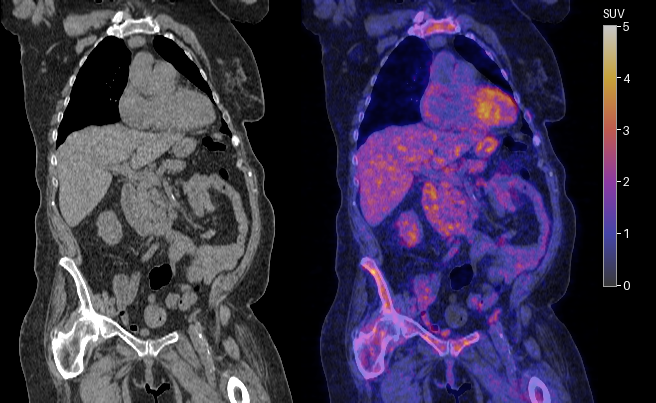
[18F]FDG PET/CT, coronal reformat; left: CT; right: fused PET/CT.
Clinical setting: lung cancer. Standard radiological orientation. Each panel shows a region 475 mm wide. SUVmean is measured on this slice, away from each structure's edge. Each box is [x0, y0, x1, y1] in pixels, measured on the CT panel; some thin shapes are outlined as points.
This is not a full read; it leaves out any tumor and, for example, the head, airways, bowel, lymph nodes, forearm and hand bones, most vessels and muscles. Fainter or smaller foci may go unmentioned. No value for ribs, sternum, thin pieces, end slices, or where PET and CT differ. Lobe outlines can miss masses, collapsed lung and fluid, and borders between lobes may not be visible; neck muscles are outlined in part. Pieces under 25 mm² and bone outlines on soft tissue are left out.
The plane lies in the middle of the trunk.
Right kidney [96, 212, 121, 245]: mean SUV 2.2. Liver, [56, 126, 182, 226], mean SUV 2.0. Lower lobe of the right lung outline 63,116 116,118 116,121 114,123 104,123 103,125 82,126 72,130 64,137 61,143 56,145 58,129: mean SUV 0.5. Middle lobe of the right lung [63, 88, 123, 119]: mean SUV 0.5. The upper lobe of the left lung is at outline 156,37 170,39 183,52 196,67 211,94 212,100 205,91 202,91 192,81 188,80 172,63 160,55 154,46 and [221, 122, 230, 136], mean SUV 0.4. The upper lobe of the right lung is at [71, 37, 130, 93], mean SUV 0.5. Pancreas [136, 180, 161, 218] and [156, 159, 184, 171]: mean SUV 2.0. The stomach with its contents is at [173, 137, 196, 156], mean SUV 2.5. Heart muscle [157, 86, 214, 128]: mean SUV 2.2. Right atrium [118, 84, 153, 128]: mean SUV 1.6. Left ventricle [177, 94, 210, 123]: mean SUV 2.8. Right ventricle, [149, 99, 187, 130], mean SUV 1.5. Aorta [129, 52, 155, 95]: mean SUV 1.1. Left external iliac or femoral artery: [195, 321, 206, 344]. The right external iliac artery is at [109, 298, 114, 305]. Left femoral vein [188, 324, 200, 346]: mean SUV 0.9. Right external iliac or femoral vein: [110, 307, 115, 316]. Portal or splenic vein [108, 161, 162, 179]: mean SUV 1.5. The right ventricular outflow tract where it becomes the main pulmonary artery is at [154, 62, 176, 91], mean SUV 1.1. The right gluteus medius is at [49, 279, 64, 327], mean SUV 0.6. Right gluteus minimus outline 65,272 69,274 73,281 76,297 64,321 59,325 65,310 65,302 68,299: mean SUV 0.7. Left iliopsoas muscle: [218, 311, 225, 320]. Right iliopsoas muscle, [85, 281, 107, 314], mean SUV 1.0. Left pubis, [149, 332, 177, 355], mean SUV 2.3. Right iliac bone, acetabulum and pubis outline 62,257 69,257 74,262 83,279 94,312 108,317 132,336 146,341 147,350 144,355 139,355 121,336 113,335 105,338 101,335 94,321 82,316 79,312 82,304 77,293 75,279 59,263: mean SUV 2.1. The right clavicle is at [113, 11, 122, 23]. The left femur is at [227, 377, 248, 402], mean SUV 1.4. The right femur is at [52, 315, 98, 380], mean SUV 1.7. The sternum is at [120, 19, 155, 36]. The right ribs are at [107, 30, 109, 35] and [93, 39, 100, 46] and [80, 56, 86, 66] and [70, 75, 75, 85] and [63, 97, 69, 106] and [58, 112, 62, 121] and [52, 131, 56, 140] and [51, 156, 55, 164] and [52, 178, 56, 185]. Left ribs: [170, 36, 174, 38] and [184, 51, 190, 59] and [200, 69, 205, 80] and [212, 92, 217, 102] and [232, 137, 237, 143].